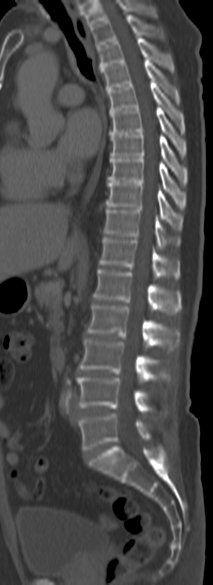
CT, side view through the middle of the spine, bone window.
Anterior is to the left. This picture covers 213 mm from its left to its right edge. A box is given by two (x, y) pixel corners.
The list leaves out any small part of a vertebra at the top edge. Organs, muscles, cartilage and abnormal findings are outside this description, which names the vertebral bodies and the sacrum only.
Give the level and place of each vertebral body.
Vertebral levels from the top down:
T2: (86, 4)-(105, 22)
T3: (93, 24)-(113, 44)
T4: (99, 44)-(122, 65)
T5: (104, 65)-(130, 86)
T6: (109, 87)-(136, 110)
T7: (112, 111)-(141, 134)
T8: (112, 135)-(142, 155)
T9: (111, 159)-(144, 182)
T10: (108, 183)-(142, 206)
T11: (106, 210)-(139, 236)
T12: (103, 240)-(134, 266)
L1: (96, 271)-(131, 299)
L2: (90, 306)-(128, 334)
L3: (81, 339)-(122, 370)
L4: (80, 378)-(119, 405)
L5: (81, 415)-(116, 447)
Sacrum and coccyx: (89, 444)-(183, 575)